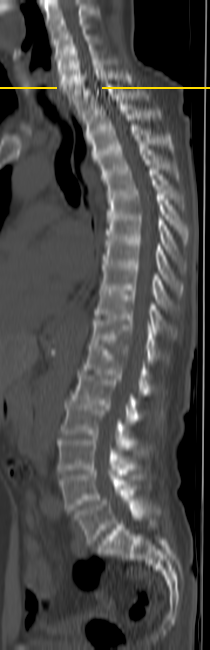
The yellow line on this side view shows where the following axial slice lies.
The slice is at C7.
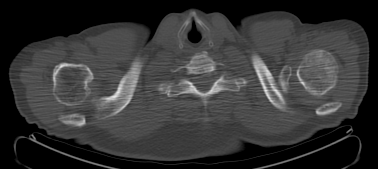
Transverse CT slice, bone window.
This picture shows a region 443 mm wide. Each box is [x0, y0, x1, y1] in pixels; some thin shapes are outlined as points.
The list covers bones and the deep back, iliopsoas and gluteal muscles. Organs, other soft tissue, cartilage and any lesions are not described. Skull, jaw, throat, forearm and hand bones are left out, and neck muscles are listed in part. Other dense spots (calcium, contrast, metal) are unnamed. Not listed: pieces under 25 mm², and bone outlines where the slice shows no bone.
C7 at [172, 55, 222, 74]. Part of T1 at outline 220,77 224,80 234,79 239,89 224,89 214,93 205,104 199,96 190,92 174,96 167,94 169,86 181,80 191,82 200,93 205,93. Left rib 1: [238, 79, 245, 85]. The right rib 1 is at [158, 84, 167, 92]. Left clavicle at outline 254,56 260,59 287,96 290,111 277,107 268,98 255,69. Right clavicle at outline 136,60 140,62 140,67 130,100 114,114 97,115 92,99 112,95. Left humerus: [296, 50, 337, 96]. Right humerus at [52, 62, 92, 106]. Left scapula: [316, 101, 340, 115] and [278, 68, 290, 94]. Right scapula: [60, 113, 84, 126]. Left paraspinal muscles: [210, 94, 233, 119]. Right paraspinal muscles: [173, 97, 197, 118].